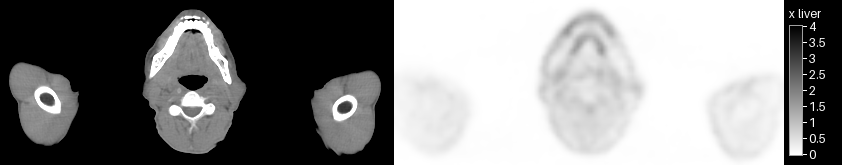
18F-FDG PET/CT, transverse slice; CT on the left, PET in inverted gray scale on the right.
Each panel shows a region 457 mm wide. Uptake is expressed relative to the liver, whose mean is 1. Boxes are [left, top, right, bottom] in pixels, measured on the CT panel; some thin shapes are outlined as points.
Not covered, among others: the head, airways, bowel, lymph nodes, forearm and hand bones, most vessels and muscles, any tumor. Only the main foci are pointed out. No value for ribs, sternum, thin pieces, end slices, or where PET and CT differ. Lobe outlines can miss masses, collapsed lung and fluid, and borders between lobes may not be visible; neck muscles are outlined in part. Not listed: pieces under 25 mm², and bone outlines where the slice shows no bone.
Level of the middle cervical spine.
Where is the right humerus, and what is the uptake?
At [35, 86, 60, 113]; mean uptake 0.3 times the liver's.
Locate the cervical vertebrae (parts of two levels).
At [182, 92, 198, 105] and outline 199,98 204,99 205,105 211,103 214,109 210,114 205,114 197,119 190,129 192,124 181,113 172,114 170,108 176,105 186,116 193,118 202,110 200,105 196,105.
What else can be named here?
Left humerus: [333, 94, 356, 120]; mean uptake 0.3 times the liver's
A focus of increased uptake lies at the level of the middle of the neck, over 4 cm in front of the spine, at [170, 22, 181, 33]; peak uptake 1.6 times the liver's mean. A focus of increased uptake lies at the level of the middle of the neck, over 4 cm in front of the spine, near the midline, at [179, 39, 187, 51]; peak uptake 1.5 times the liver's mean.